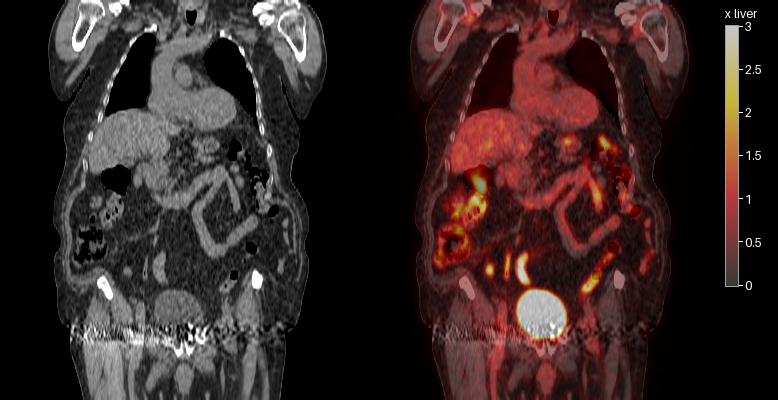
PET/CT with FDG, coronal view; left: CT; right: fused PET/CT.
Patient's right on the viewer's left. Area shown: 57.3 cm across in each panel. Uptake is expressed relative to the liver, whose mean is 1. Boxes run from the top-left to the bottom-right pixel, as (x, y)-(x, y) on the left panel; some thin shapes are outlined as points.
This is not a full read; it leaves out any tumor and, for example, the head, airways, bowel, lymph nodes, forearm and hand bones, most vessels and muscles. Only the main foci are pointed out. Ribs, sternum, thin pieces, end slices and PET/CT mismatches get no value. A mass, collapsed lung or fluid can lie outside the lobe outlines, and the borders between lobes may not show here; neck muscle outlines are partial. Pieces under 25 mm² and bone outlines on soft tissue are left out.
The plane lies in the middle of the trunk.
[{"structure": "urinary bladder", "location": "(154, 294)-(202, 333)", "uptake": "peak above 3 times the liver's mean, the top of the scale"}, {"structure": "gallbladder", "location": "(119, 159)-(132, 165)"}, {"structure": "liver", "location": "(89, 109)-(180, 174)", "uptake": "mean uptake on this slice 1.0 times the whole liver's mean"}, {"structure": "right middle lobe", "location": "(106, 84)-(148, 115)", "uptake": "mean uptake 0.3 times the liver's"}, {"structure": "left upper lobe", "location": "(205, 41)-(256, 124)", "uptake": "mean uptake 0.2 times the liver's"}, {"structure": "right upper lobe", "location": "(114, 34)-(155, 86)", "uptake": "mean uptake 0.2 times the liver's"}, {"structure": "pancreas", "location": "(154, 159)-(173, 196) and (195, 153)-(213, 165)", "uptake": "mean uptake 0.6 times the liver's"}, {"structure": "stomach", "location": "(193, 137)-(219, 152)", "uptake": "mean uptake 1.0 times the liver's"}, {"structure": "left thyroid lobe", "location": "(196, 9)-(204, 24)"}, {"structure": "right thyroid lobe", "location": "(178, 6)-(181, 11)"}, {"structure": "myocardium", "location": "outline (200, 87) (221, 87) (222, 91) (227, 91) (233, 97) (235, 118) (229, 124) (225, 124) (224, 127) (212, 127) (211, 130) (207, 130) (206, 127) (196, 127) (186, 118) (184, 112) (190, 112) (191, 116) (194, 116) (199, 122) (203, 122) (204, 125) (216, 125) (217, 122) (222, 122) (229, 115) (228, 100) (224, 96) (220, 96) (219, 93) (215, 93) (214, 90) (209, 90) (208, 93) (203, 93) (202, 96) (193, 96) (195, 91) (200, 90)", "uptake": "mean uptake 0.8 times the liver's"}, {"structure": "right atrium", "location": "(147, 87)-(178, 118)", "uptake": "mean uptake 0.7 times the liver's"}, {"structure": "left ventricle", "location": "(184, 91)-(228, 124)", "uptake": "mean uptake 0.8 times the liver's"}, {"structure": "right ventricle", "location": "(179, 112)-(185, 121)"}, {"structure": "aorta", "location": "outline (196, 37) (203, 37) (205, 41) (203, 46) (200, 46) (199, 49) (183, 49) (182, 52) (177, 52) (173, 56) (171, 77) (180, 87) (182, 99) (179, 102) (169, 102) (157, 90) (157, 87) (153, 86) (151, 78) (154, 59) (160, 56) (168, 47) (182, 47) (187, 41) (195, 41)", "uptake": "mean uptake 0.8 times the liver's"}, {"structure": "left external iliac or femoral artery", "location": "(223, 306)-(235, 346)"}, {"structure": "right external iliac or femoral artery", "location": "(135, 303)-(142, 318)"}, {"structure": "right femoral artery", "location": "(133, 341)-(136, 346)"}, {"structure": "left external iliac or femoral vein", "location": "(217, 319)-(230, 346)"}, {"structure": "right external iliac or femoral vein", "location": "(138, 306)-(144, 349)"}, {"structure": "inferior vena cava", "location": "(163, 119)-(168, 124)"}, {"structure": "portal and splenic vein", "location": "(152, 156)-(163, 168) and (190, 162)-(197, 165) and (142, 147)-(146, 155)"}, {"structure": "pulmonary artery", "location": "(174, 66)-(191, 86)", "uptake": "mean uptake 0.8 times the liver's"}, {"structure": "left iliopsoas", "location": "(236, 284)-(255, 327)", "uptake": "mean uptake 0.3 times the liver's"}, {"structure": "right iliopsoas", "location": "(113, 294)-(134, 330)", "uptake": "mean uptake 0.5 times the liver's"}, {"structure": "left pubic bone", "location": "(185, 334)-(205, 355)"}, {"structure": "left ilium", "location": "(252, 272)-(261, 286)"}, {"structure": "right pubic bone", "location": "(149, 334)-(182, 355)", "uptake": "mean uptake 0.7 times the liver's"}, {"structure": "right ilium", "location": "(97, 275)-(112, 299)"}, {"structure": "right hip bone", "location": "(133, 337)-(143, 343)"}, {"structure": "left clavicle", "location": "(253, 0)-(284, 15)", "uptake": "mean uptake 0.3 times the liver's"}, {"structure": "right clavicle", "location": "(116, 0)-(128, 5)"}, {"structure": "left humerus", "location": "(277, 12)-(305, 61)", "uptake": "mean uptake 0.3 times the liver's"}, {"structure": "right humerus", "location": "(72, 0)-(104, 52)", "uptake": "mean uptake 0.4 times the liver's"}, {"structure": "left scapula", "location": "(259, 12)-(276, 24) and (285, 0)-(299, 11)", "uptake": "mean uptake 0.4 times the liver's"}, {"structure": "right scapula", "location": "(108, 0)-(121, 15)", "uptake": "mean uptake 0.6 times the liver's"}, {"structure": "right ribs", "location": "(145, 25)-(155, 30) and (130, 37)-(135, 46) and (121, 56)-(125, 61) and (113, 69)-(118, 77) and (108, 81)-(112, 90) and (104, 94)-(108, 105) and (98, 112)-(101, 121) and (89, 131)-(92, 140) and (83, 159)-(87, 168)"}, {"structure": "left ribs", "location": "(220, 31)-(230, 40) and (239, 47)-(244, 55) and (247, 66)-(251, 71) and (253, 78)-(257, 86) and (256, 94)-(260, 102) and (257, 109)-(260, 118) and (260, 125)-(263, 133) and (267, 147)-(271, 155) and (268, 175)-(272, 183)"}]
Focal uptake in the right arm or shoulder, at (106, 16)-(110, 21): peak uptake 1.5 times the liver's mean.
There is also increased uptake at (222, 275)-(234, 290), (109, 197)-(117, 202), (239, 137)-(246, 146) and (125, 266)-(129, 274) (brightest of these: peak above 3 times the liver's mean, the top of the scale), outside the named organs. Uptake is also increased at (156, 256)-(165, 283) and (111, 175)-(123, 193) (brightest of these: peak above 3 times the liver's mean, the top of the scale).